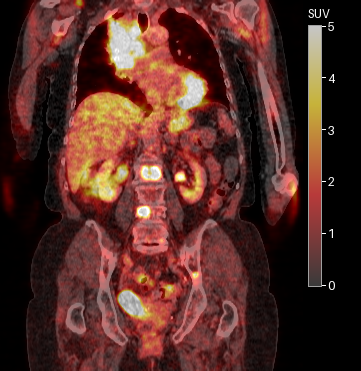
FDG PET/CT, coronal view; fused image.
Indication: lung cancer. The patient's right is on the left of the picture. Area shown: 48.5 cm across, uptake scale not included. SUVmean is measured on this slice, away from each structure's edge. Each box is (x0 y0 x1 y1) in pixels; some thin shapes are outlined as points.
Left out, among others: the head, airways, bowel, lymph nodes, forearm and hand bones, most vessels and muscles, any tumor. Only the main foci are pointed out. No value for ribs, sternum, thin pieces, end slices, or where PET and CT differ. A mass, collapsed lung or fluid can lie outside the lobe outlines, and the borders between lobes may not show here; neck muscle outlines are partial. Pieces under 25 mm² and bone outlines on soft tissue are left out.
The plane lies in the middle of the trunk.
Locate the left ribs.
At (176 9 186 14) and (197 21 206 29) and (216 49 220 55) and (220 64 224 72) and (224 79 229 87) and (227 94 231 102) and (230 111 235 119) and (236 129 239 136) and (240 156 242 162) and (236 184 238 188).
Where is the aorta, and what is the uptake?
At (141 114 159 149) and (147 26 167 42); SUVmean about 1.9.
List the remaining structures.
Vertebrae (parts of six levels): (134 0 151 6) and (138 154 155 160) and (132 165 163 183) and (136 185 165 203) and (136 206 165 222) and (133 225 167 243); SUVmean about 1.4 away from the foci
Right gluteus medius: (65 227 95 301); SUVmean about 0.7
Left ventricle: (173 77 196 98); SUVmean about 4.0
Right scapula: outline 78,9 81,9 81,14 69,22 64,35 54,35 51,29 52,22 61,21 64,17 69,17 76,13 and (40 0 58 6); SUVmean about 1.1
Right iliacus: (100 227 112 248)
Liver: (66 94 142 192); SUVmean about 2.7
Left adrenal gland: (162 141 172 151)
Right middle lobe: (94 66 128 83)
Right kidney: (96 156 121 201); SUVmean about 3.3
Left kidney: (179 161 206 203); SUVmean about 2.6
Right gluteus maximus: (58 272 68 295); SUVmean about 0.7
Left lower lobe: (203 88 228 108)
Left humerus: outline 258,60 275,105 284,148 284,162 281,169 281,173 284,174 284,183 276,184 275,186 272,178 276,173 276,154 262,95 258,74 and (234 0 257 29); SUVmean about 0.8
Left gluteus minimus: (205 283 214 293)
Pancreas: (166 131 177 143); SUVmean about 1.5
Right ribs: (104 9 115 18) and (87 28 93 33) and (79 43 83 50) and (75 58 78 66) and (73 75 76 81) and (73 86 76 95) and (71 99 75 110) and (69 118 73 126) and (63 135 66 143) and (62 157 64 164) and (65 182 66 188)
Stomach: (164 111 194 130); SUVmean about 3.2
Right atrium: (148 96 153 98)
Right lower lobe: outline 79,71 96,71 116,84 134,82 143,97 144,104 150,107 151,110 146,115 146,111 139,104 136,104 127,96 119,95 112,91 90,93 84,96 76,106 77,73; SUVmean about 0.7
Sacrum: (137 245 165 254); SUVmean about 1.3
Left gluteus medius: (202 229 240 299); SUVmean about 0.8
Right adrenal gland: (126 139 133 147)
Right hip bone: outline 87,219 92,219 100,232 101,243 111,253 113,259 113,267 108,281 109,295 111,296 117,325 127,339 123,346 105,333 102,325 102,315 96,304 101,251 95,232 85,224; SUVmean about 0.9
Inferior vena cava: (146 96 158 106) and (128 122 137 140) and (140 111 143 115)
Right femur: (66 304 84 334); SUVmean about 0.5
Left atrium: (140 66 179 98); SUVmean about 2.0
Myocardium: (174 71 207 106); over SUV 5, where the scale ends
Portal and splenic vein: (164 133 167 138)
Left iliacus: (187 230 195 243)
Spleen: (218 109 233 136)
Left scapula: (212 2 237 23); SUVmean about 1.1
Left psoas: (165 171 182 226); SUVmean about 0.7
Left femur: (216 300 237 336); SUVmean about 0.6
Left upper lobe: (159 9 224 89); SUVmean about 0.6
Left ilium, acetabulum and ischium: outline 208,219 212,219 217,224 202,236 200,242 198,263 200,264 201,286 206,298 205,308 181,340 173,342 171,337 184,319 185,307 192,288 192,279 183,261 185,249 189,249 192,245 194,246 199,230; SUVmean about 1.2
Right psoas: (115 172 132 228); SUVmean about 0.6
Pulmonary artery: (133 47 167 68); SUVmean about 1.9
Right upper lobe: (79 22 107 70) and (113 15 118 18); SUVmean about 0.5
Left iliac vein: (168 255 173 259)
On PET there is increased uptake at (177 174 183 179), in or next to the left kidney (peak over SUV 5, where the scale ends). On PET there is increased uptake at (92 184 112 196), (94 178 99 181) and (118 169 126 179), in or next to the right kidney (highest among them: peak over SUV 5, where the scale ends).
A focus of increased uptake lies in the spine, at (141 167 159 179); peak over SUV 5, where the scale ends. Increased uptake in the chest, right of the midline, next to the pulmonary artery covers (109 17 144 68) (peak over SUV 5, where the scale ends). There is a focus of increased uptake in the spine (peak over SUV 5, where the scale ends), at (137 206 149 216).
Further areas of uptake in the abdomen or pelvis: (118 290 145 316) and (167 287 170 288); brightest of these: peak over SUV 5, where the scale ends.